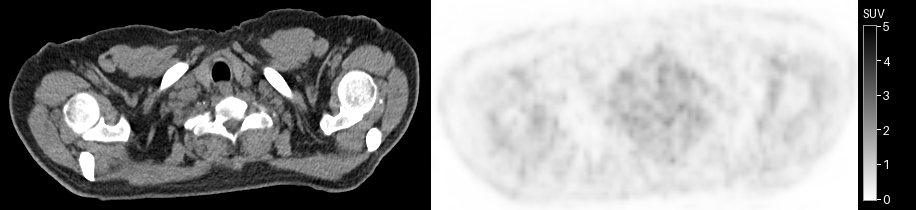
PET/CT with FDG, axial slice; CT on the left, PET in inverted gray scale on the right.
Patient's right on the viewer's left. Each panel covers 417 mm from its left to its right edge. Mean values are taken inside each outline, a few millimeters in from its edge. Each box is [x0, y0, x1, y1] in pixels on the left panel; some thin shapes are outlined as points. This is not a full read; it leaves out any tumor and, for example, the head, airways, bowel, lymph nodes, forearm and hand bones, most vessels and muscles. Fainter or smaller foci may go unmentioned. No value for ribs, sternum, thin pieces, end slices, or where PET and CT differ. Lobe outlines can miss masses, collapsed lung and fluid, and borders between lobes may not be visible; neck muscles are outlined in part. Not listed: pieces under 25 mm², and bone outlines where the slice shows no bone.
Level of the thoracic inlet.
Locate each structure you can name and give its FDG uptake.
| Structure | Location | Uptake |
|---|---|---|
| left thyroid lobe | [231, 58, 242, 80] | - |
| right thyroid lobe | [196, 64, 210, 87] | SUVmean 1.0 |
| left deep back muscles | [242, 130, 271, 158] | SUVmean 0.9 |
| right deep back muscles | [195, 136, 227, 161] | SUVmean 0.9 |
| left clavicle | [264, 67, 291, 98] | SUVmean 0.6 |
| right clavicle | [160, 62, 188, 90] | SUVmean 0.3 |
| left humerus | [338, 71, 377, 115] | SUVmean 0.5 |
| right humerus | [64, 93, 100, 134] | SUVmean 0.6 |
| left scapula | [320, 106, 362, 134] and [366, 128, 381, 151] | SUVmean 0.7 |
| right scapula | [80, 117, 129, 141] and [78, 152, 94, 180] | SUVmean 0.9 |
| vertebrae (parts of two levels) | [216, 97, 246, 115] and [242, 113, 271, 127] and [193, 116, 232, 138] and [244, 121, 254, 127] | SUVmean 1.3 |
| right rib | [185, 114, 209, 127] | - |